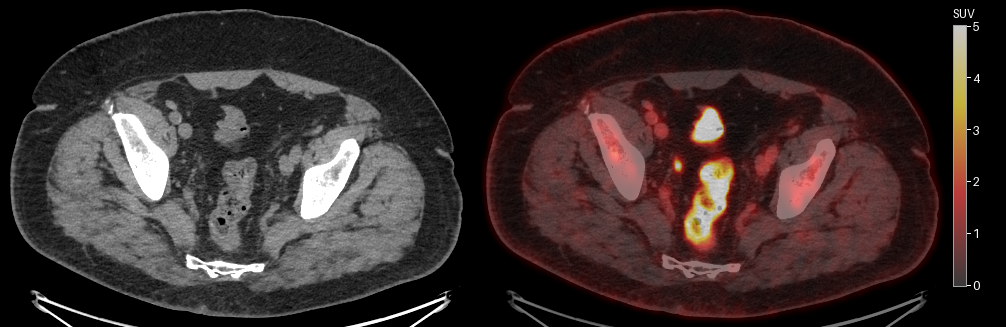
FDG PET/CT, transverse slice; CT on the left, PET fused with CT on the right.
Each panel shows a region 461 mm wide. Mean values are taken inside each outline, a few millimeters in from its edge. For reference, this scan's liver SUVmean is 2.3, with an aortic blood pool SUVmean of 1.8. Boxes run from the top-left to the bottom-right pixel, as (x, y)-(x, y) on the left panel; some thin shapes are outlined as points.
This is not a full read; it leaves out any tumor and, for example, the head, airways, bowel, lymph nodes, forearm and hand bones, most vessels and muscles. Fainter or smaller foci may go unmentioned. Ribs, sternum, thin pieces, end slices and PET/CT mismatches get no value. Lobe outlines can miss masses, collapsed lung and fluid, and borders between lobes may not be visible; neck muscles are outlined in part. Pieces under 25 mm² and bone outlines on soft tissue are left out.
Pelvis.
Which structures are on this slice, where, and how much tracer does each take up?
On this slice:
- Left external iliac artery: (290, 145)-(301, 161)
- Right external iliac artery: (169, 112)-(181, 123)
- Left external iliac vein: (279, 155)-(295, 174); SUVmean 1.4, below the liver
- Right external iliac vein: (178, 123)-(192, 138)
- Left gluteus maximus: (257, 229)-(410, 288); SUVmean 0.5
- Right gluteus maximus: (51, 191)-(186, 283); SUVmean 0.4
- Left gluteus medius: (331, 155)-(419, 230); SUVmean 0.6
- Right gluteus medius: (54, 124)-(108, 201); SUVmean 0.5
- Left gluteus minimus: outline (372, 149) (383, 150) (388, 157) (359, 196) (346, 209) (333, 214) (334, 207) (354, 181) (364, 155); SUVmean 0.5
- Right gluteus minimus: outline (98, 116) (105, 117) (110, 123) (138, 186) (137, 192) (127, 188) (108, 164) (94, 126); SUVmean 0.6
- Left iliopsoas: (303, 121)-(364, 165); SUVmean 0.5
- Right iliopsoas: (118, 98)-(175, 153); SUVmean 0.6
- Left ilium: (301, 140)-(359, 218); SUVmean 1.2
- Right ilium: (113, 113)-(167, 199); SUVmean 1.1
- Sacrum: (187, 256)-(263, 277); SUVmean 0.5
Further areas of uptake in the abdomen or pelvis: (210, 164)-(254, 239), (218, 109)-(246, 140) and (200, 162)-(204, 168); brightest of these: peak above SUV 5, the top of the scale.